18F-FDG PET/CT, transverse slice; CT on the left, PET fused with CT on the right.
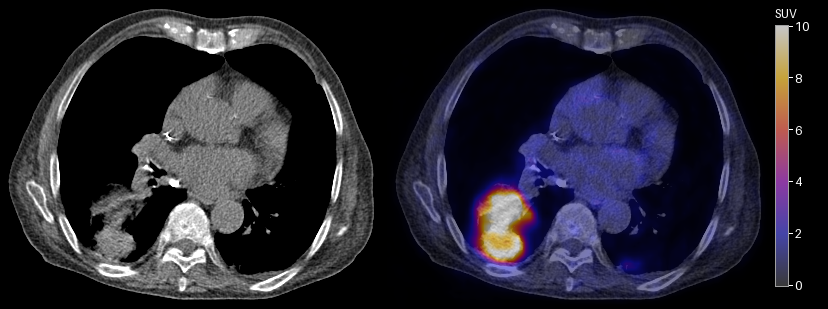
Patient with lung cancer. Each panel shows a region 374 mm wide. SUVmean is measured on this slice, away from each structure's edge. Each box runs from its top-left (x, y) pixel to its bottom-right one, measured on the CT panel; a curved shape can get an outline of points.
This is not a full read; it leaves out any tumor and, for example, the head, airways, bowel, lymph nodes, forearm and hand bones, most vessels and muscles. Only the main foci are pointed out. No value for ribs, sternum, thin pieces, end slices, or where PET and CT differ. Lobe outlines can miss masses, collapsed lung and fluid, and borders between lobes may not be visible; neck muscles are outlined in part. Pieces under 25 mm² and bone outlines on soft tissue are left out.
The slice passes through the chest.
Anatomy and uptake:
- Left lower lobe: (215, 191) to (325, 277); SUVmean about 0.5
- Right lower lobe: (148, 187) to (180, 238) and outline (96, 184) (82, 203) (76, 235) (65, 212) (64, 201); SUVmean about 0.5
- Right middle lobe: (61, 98) to (171, 200); SUVmean about 0.3
- Left upper lobe: (226, 45) to (334, 206); SUVmean about 0.2
- Right upper lobe: outline (135, 38) (166, 39) (218, 56) (223, 61) (208, 74) (184, 83) (172, 97) (164, 98) (151, 112) (128, 117) (101, 115) (85, 121) (69, 144) (61, 170) (59, 136) (76, 88) (102, 56) (122, 42); SUVmean about 0.2
- Myocardium: (255, 113) to (291, 160); SUVmean about 1.2
- Left atrium: (176, 148) to (254, 192); SUVmean about 1.4
- Right atrium: (169, 82) to (201, 117); SUVmean about 1.7
- Right ventricle: (229, 79) to (272, 121); SUVmean about 1.0
- Aorta: (186, 98) to (231, 141) and (212, 199) to (243, 234); SUVmean about 1.2
- Left deep back muscles: (189, 267) to (228, 289); SUVmean about 1.0
- Right deep back muscles: (144, 264) to (178, 284); SUVmean about 0.7
- Left scapula: (338, 227) to (345, 234)
- Right scapula: (27, 181) to (52, 221); SUVmean about 0.8
- Sternum: (194, 29) to (227, 52)
- Vertebrae (parts of two levels): (166, 204) to (209, 244) and (158, 250) to (205, 271) and (179, 276) to (185, 289); SUVmean about 1.2
- Right ribs: outline (79, 73) (83, 73) (83, 75) (75, 87) (63, 115) (58, 118) (59, 105) and (50, 155) to (60, 197) and (59, 216) to (80, 252) and (99, 264) to (139, 276)
- Left ribs: outline (324, 84) (328, 87) (337, 105) (338, 114) (342, 121) (342, 134) (336, 132) (332, 108) (324, 90) and (332, 162) to (340, 201) and (307, 218) to (329, 258) and (209, 243) to (216, 262) and outline (290, 270) (295, 270) (291, 277) (268, 291) (250, 287)
An area of increased uptake lies in the right lung field, in or next to the right lower lobe, covering (84, 182) to (149, 266); peak over SUV 10, where the scale ends.